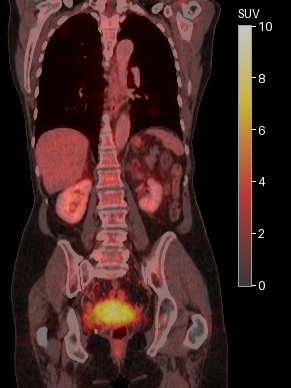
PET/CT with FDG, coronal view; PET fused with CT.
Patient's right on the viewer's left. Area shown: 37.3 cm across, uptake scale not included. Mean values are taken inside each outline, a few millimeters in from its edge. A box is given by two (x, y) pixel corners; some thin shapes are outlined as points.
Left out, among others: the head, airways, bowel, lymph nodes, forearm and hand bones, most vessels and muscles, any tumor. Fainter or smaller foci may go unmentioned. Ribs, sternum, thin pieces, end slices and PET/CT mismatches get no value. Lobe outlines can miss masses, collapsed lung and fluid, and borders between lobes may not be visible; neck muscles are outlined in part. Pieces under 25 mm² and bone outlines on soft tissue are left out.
The plane lies in the middle of the trunk.
The left adrenal gland is at (132, 159)-(135, 162). The right adrenal gland is at (85, 163)-(86, 170). Urinary bladder, (95, 302)-(131, 320), peak SUV 8.3 in this picture. The left kidney is at (138, 178)-(161, 211), SUVmean 2.9, above the liver. Right kidney (56, 178)-(91, 222): SUVmean 3.3, above the liver. Liver (35, 127)-(88, 194): SUVmean 2.5. Left lower lobe (130, 73)-(181, 138): SUVmean 0.6, well below the liver. Right lower lobe, (35, 60)-(105, 156), SUVmean 0.5, well below the liver. Left upper lobe (118, 13)-(176, 80): SUVmean 0.5, well below the liver. Right upper lobe, (40, 15)-(100, 83), SUVmean 0.5, well below the liver. The pancreas is at (146, 154)-(155, 168). Spleen, (146, 127)-(183, 155), SUVmean 2.0, below the liver. Stomach: (132, 137)-(140, 147). The aorta is at (116, 39)-(133, 87) and (115, 114)-(130, 149), SUVmean 2.1, below the liver. Portal and splenic vein: (150, 148)-(157, 153). Pulmonary artery at (132, 67)-(140, 83). Left gluteus maximus: (189, 362)-(195, 374) and (203, 291)-(206, 303). The right gluteus maximus is at (28, 281)-(42, 323) and (46, 367)-(53, 381), SUVmean 0.8. Left gluteus medius (165, 240)-(206, 312): SUVmean 1.0. The right gluteus medius is at (45, 246)-(65, 299), SUVmean 1.1. Left gluteus minimus: outline (171, 289) (178, 294) (178, 297) (180, 298) (185, 307) (185, 310) (183, 310) (180, 306) (177, 305) (172, 295). Left psoas, (126, 189)-(147, 246), SUVmean 1.0. The left iliacus is at (150, 247)-(154, 254). Right psoas, (82, 191)-(95, 245), SUVmean 1.1. The left ilium, acetabulum and ischium are at (145, 231)-(176, 355), SUVmean 1.2. Right ilium (57, 240)-(81, 297): SUVmean 1.6. The right hip bone is at (64, 309)-(87, 363), SUVmean 0.8. Sacrum, outline (82, 261) (87, 261) (93, 270) (96, 268) (119, 270) (121, 268) (124, 273) (117, 276) (93, 275) (82, 288) (79, 271), SUVmean 1.6. The left clavicle is at (152, 4)-(161, 12). Right clavicle at (62, 0)-(71, 6). Left femur, (183, 315)-(206, 348), SUVmean 0.5. Right femur: (37, 326)-(46, 346). The left humerus is at (181, 0)-(200, 20), SUVmean 0.7. Right humerus: (35, 0)-(39, 1). Left scapula, (176, 11)-(191, 40) and (163, 6)-(171, 16) and (188, 82)-(189, 93), SUVmean 1.5. Right scapula, outline (41, 0) (61, 0) (61, 5) (58, 10) (51, 12) (46, 17) (39, 30) (28, 71) (29, 91) (27, 91) (24, 87) (24, 58) (30, 30) (37, 21) (38, 9) (36, 6), SUVmean 1.3. The vertebrae (parts of 14 levels) are at (97, 0)-(105, 3) and (118, 0)-(125, 3) and (89, 0)-(103, 10) and (116, 2)-(131, 12) and (99, 15)-(117, 29) and (102, 30)-(115, 42) and (104, 41)-(114, 53) and (104, 54)-(111, 59) and (102, 116)-(109, 130) and (99, 133)-(114, 149) and (97, 150)-(117, 168) and (96, 169)-(122, 186) and (97, 189)-(126, 207) and (99, 210)-(126, 226) and (97, 231)-(125, 245) and (89, 247)-(128, 265), SUVmean 2.4. The right ribs are at (82, 4)-(86, 8) and (91, 13)-(98, 20) and (57, 17)-(65, 23) and (48, 30)-(53, 36) and (41, 41)-(46, 50) and (38, 54)-(42, 61) and (37, 69)-(40, 76) and (35, 88)-(37, 96) and (34, 109)-(37, 119) and (31, 137)-(34, 147) and (36, 167)-(37, 175). Left ribs: (131, 6)-(143, 14) and (120, 15)-(123, 21) and (157, 24)-(164, 31) and (168, 37)-(172, 46) and (173, 51)-(176, 57) and (175, 62)-(178, 70) and (177, 77)-(180, 87) and (177, 96)-(180, 106) and (181, 120)-(183, 130) and (185, 146)-(188, 153) and (183, 176)-(186, 185).
On PET there is increased uptake at (83, 296)-(136, 325), in or next to the urinary bladder (peak SUV 8.3 in this picture). Increased uptake in or close to the right kidney lies at (64, 193)-(70, 209), (73, 214)-(76, 216) and (77, 186)-(81, 192); brightest of these: peak SUV 4.6 in this picture.